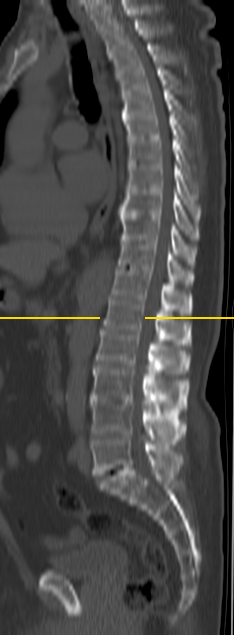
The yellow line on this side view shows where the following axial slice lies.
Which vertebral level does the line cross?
Level: L1.
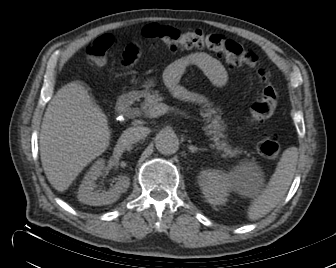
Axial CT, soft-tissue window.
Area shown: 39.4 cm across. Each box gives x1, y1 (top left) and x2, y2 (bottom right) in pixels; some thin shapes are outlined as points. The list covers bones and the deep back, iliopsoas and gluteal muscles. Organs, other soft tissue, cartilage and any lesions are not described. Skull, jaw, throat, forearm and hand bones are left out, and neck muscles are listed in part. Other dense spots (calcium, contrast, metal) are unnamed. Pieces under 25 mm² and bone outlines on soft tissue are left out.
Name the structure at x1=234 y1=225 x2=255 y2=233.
Left 11th rib.
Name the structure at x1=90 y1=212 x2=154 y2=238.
Right deep back muscles.
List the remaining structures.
Right 12th rib: x1=101 y1=212 x2=117 y2=219
Left 9th rib: x1=294 y1=118 x2=304 y2=135
Left 10th rib: x1=286 y1=177 x2=299 y2=201
Left 12th rib: x1=197 y1=215 x2=211 y2=225
L1 vertebra: x1=127 y1=159 x2=187 y2=217
Right 9th rib: x1=40 y1=91 x2=48 y2=102
Right 11th rib: x1=56 y1=198 x2=75 y2=214
Right 10th rib: x1=32 y1=132 x2=36 y2=158
Left deep back muscles: x1=165 y1=212 x2=224 y2=245